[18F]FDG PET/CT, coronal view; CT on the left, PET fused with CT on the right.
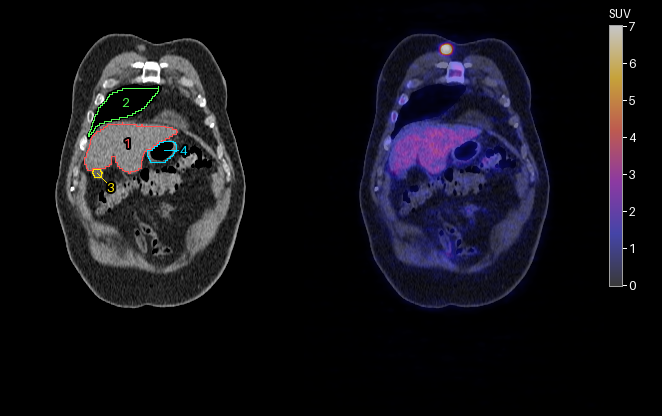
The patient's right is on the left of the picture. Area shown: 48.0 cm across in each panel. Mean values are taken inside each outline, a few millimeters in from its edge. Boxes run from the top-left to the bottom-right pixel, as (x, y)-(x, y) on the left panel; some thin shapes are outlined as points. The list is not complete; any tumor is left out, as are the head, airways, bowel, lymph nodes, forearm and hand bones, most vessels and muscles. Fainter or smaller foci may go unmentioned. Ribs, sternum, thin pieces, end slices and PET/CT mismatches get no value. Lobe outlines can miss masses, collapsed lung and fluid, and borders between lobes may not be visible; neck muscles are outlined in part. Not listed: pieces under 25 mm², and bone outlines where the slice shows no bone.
The plane lies in the front part of the trunk.
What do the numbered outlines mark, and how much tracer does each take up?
1: liver, SUVmean about 2.4
2: right middle lobe, SUVmean about 0.3, well below the liver
3: gallbladder
4: stomach, SUVmean about 0.9, well below the liver
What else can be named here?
Sternum: (141, 62)-(159, 81)
Right ribs: (95, 94)-(100, 104) and (87, 112)-(93, 121) and (80, 137)-(83, 149)
There is a focus of increased uptake in the chest, near the midline (peak over SUV 7, where the scale ends), at (135, 43)-(147, 53).